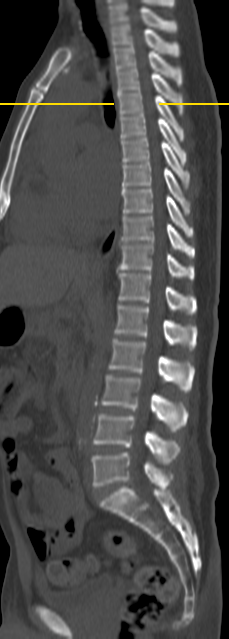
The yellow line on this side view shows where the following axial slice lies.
The line crosses the T5 vertebral body.
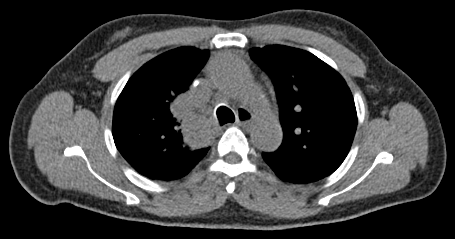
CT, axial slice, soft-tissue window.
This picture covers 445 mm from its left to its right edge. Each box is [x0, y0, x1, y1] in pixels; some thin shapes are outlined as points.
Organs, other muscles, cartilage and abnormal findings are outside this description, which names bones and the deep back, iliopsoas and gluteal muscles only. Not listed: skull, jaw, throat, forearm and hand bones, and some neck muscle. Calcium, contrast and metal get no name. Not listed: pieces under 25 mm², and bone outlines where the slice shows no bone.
On this slice:
- Part of T4: [227, 182, 234, 192]
- T5 vertebra: [210, 128, 256, 175]
- Left 3rd rib: [309, 48, 337, 69]
- Left 4th rib: [355, 94, 363, 121]
- Left 5th rib: outline 355,148 356,153 350,166 336,181 324,186 329,176 334,174 347,157 347,154
- Right 3rd rib: [110, 74, 128, 103]
- Right 4th rib: [106, 130, 116, 157]
- Right 5th rib: [126, 170, 163, 190]
- Sternum: [213, 32, 246, 47]
- Left scapula: outline 381,152 390,154 392,160 389,163 376,164 359,182 334,195 326,204 320,202 326,196 345,189 360,178
- Right scapula: outline 73,146 80,147 91,169 97,175 111,185 133,194 138,201 134,203 127,202 126,196 122,192 100,180 89,169 86,161 81,156 67,156 65,150
- Left deep back muscles: [237, 175, 273, 203]
- Right deep back muscles: [190, 173, 225, 203]